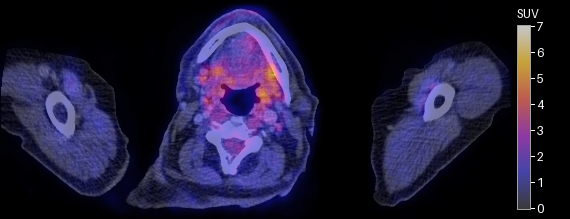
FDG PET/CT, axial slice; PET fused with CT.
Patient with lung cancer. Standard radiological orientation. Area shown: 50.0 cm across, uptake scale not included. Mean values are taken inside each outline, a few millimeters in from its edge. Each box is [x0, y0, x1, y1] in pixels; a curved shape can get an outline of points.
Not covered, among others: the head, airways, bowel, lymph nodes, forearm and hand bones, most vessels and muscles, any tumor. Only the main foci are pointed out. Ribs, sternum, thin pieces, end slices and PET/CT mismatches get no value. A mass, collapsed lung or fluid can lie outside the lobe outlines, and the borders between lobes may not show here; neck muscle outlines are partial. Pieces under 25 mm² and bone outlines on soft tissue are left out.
Level of the upper cervical spine.
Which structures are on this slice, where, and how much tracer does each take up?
Anatomy and uptake:
Left humerus: [423, 84, 453, 121]; SUVmean 0.8
Right humerus: [46, 92, 75, 138]; SUVmean 0.9
Cervical vertebrae (parts of two levels): [206, 121, 260, 147] and outline 248,144 256,144 259,147 240,159 236,165 236,172 224,172 217,147 222,148 234,159
An area of increased uptake lies at the level of the upper neck, left of the midline, in front of the spine, covering [240, 57, 282, 114]; peak SUV 6.0 in this picture. Focal uptake at the level of the upper neck, right of the midline, in front of the spine, at [200, 64, 237, 106]: peak SUV 4.4 in this picture.